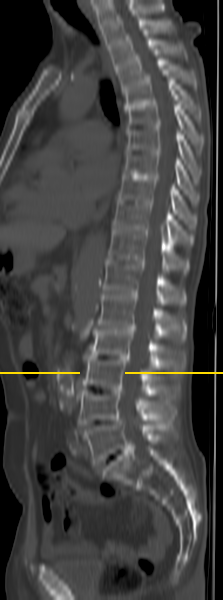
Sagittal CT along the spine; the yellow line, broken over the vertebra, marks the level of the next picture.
The line crosses the L3 vertebral body.
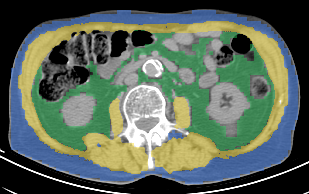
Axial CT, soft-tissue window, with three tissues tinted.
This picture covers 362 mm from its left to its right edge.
Cross-sectional areas at the third lumbar vertebra:
Green: visceral fat, 127 cm²
Blue: subcutaneous fat, 124 cm²
Yellow: skeletal muscle, 143 cm²